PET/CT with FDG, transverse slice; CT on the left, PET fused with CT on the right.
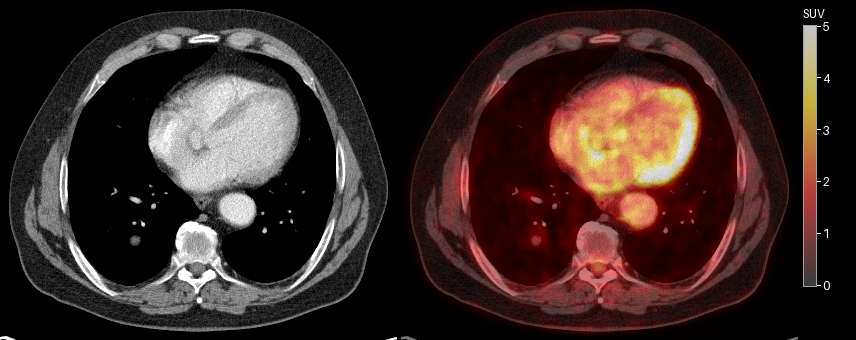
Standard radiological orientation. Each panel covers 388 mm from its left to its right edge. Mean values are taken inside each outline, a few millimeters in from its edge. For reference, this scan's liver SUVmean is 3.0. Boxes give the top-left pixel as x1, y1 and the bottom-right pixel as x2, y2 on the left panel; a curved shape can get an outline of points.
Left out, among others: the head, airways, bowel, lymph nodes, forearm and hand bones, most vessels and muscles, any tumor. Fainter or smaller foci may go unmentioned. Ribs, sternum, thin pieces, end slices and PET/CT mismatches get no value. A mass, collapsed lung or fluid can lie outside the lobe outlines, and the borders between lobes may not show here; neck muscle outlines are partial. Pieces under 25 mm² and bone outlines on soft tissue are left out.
Chest.
[{"structure": "lower lobe of the left lung", "location": "x1=223 y1=162 x2=334 y2=281", "uptake": "mean SUV 0.6, well below the liver"}, {"structure": "lower lobe of the right lung", "location": "x1=67 y1=165 x2=199 y2=284", "uptake": "mean SUV 0.7, well below the liver"}, {"structure": "middle lobe of the right lung", "location": "x1=69 y1=47 x2=214 y2=174", "uptake": "mean SUV 0.5, well below the liver"}, {"structure": "upper lobe of the left lung", "location": "outline 250,54 260,54 288,65 310,88 330,128 334,161 309,161 296,169 284,170 300,143 300,102 279,70", "uptake": "mean SUV 0.5, well below the liver"}, {"structure": "heart muscle", "location": "outline 266,87 285,88 293,94 299,108 299,127 290,152 276,172 262,180 244,180 241,173 268,161 283,141 289,126 286,101 277,95 269,95 261,98 231,129 207,128 241,99", "uptake": "mean SUV 3.7, above the liver"}, {"structure": "left atrium", "location": "x1=178 y1=148 x2=240 y2=190", "uptake": "mean SUV 2.7, similar to the liver"}, {"structure": "right atrium", "location": "x1=146 y1=104 x2=191 y2=169", "uptake": "mean SUV 2.5, below the liver"}, {"structure": "left ventricle", "location": "x1=204 y1=96 x2=288 y2=172", "uptake": "mean SUV 2.8, similar to the liver"}, {"structure": "right ventricle", "location": "x1=177 y1=74 x2=266 y2=130", "uptake": "mean SUV 2.1, below the liver"}, {"structure": "aorta", "location": "x1=220 y1=193 x2=256 y2=226", "uptake": "mean SUV 2.4, below the liver"}, {"structure": "left paraspinal muscles", "location": "x1=203 y1=282 x2=249 y2=304", "uptake": "mean SUV 1.0"}, {"structure": "right paraspinal muscles", "location": "x1=149 y1=282 x2=191 y2=304", "uptake": "mean SUV 0.9"}, {"structure": "sternum", "location": "x1=191 y1=35 x2=216 y2=42"}, {"structure": "vertebrae (parts of two levels)", "location": "x1=184 y1=222 x2=208 y2=230 and x1=177 y1=241 x2=216 y2=264 and x1=180 y1=268 x2=189 y2=275 and x1=204 y1=270 x2=214 y2=274 and x1=178 y1=275 x2=214 y2=291"}, {"structure": "right ribs", "location": "x1=84 y1=74 x2=103 y2=100 and x1=60 y1=159 x2=66 y2=210 and outline 70,241 102,283 117,294 110,295 87,277 70,249 and x1=166 y1=258 x2=178 y2=278"}, {"structure": "left ribs", "location": "x1=307 y1=79 x2=316 y2=92 and x1=337 y1=142 x2=343 y2=189 and outline 332,221 333,229 319,260 299,283 289,289 306,272 324,231 and x1=214 y1=259 x2=230 y2=279"}]